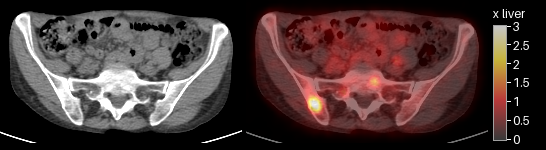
FDG PET/CT, axial view; CT on the left, PET fused with CT on the right.
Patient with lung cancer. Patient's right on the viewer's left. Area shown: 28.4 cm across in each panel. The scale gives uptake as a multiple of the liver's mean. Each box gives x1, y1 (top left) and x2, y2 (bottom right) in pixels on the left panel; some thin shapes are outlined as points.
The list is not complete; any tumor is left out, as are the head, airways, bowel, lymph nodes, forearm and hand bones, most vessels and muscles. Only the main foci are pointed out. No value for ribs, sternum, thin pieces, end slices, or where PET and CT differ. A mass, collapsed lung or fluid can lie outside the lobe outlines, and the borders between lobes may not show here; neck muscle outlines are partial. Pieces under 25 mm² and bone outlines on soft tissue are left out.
Pelvic level.
Left iliac artery at x1=142 y1=54 x2=150 y2=62. The right iliac artery is at x1=84 y1=57 x2=92 y2=63. Left iliac vein at x1=140 y1=64 x2=156 y2=75. Right iliac vein at x1=78 y1=63 x2=93 y2=72. Left deep back muscles, x1=120 y1=112 x2=145 y2=129, mean uptake 0.3 times the liver's. The right deep back muscles are at x1=86 y1=109 x2=110 y2=127, mean uptake 0.3 times the liver's. Left gluteus maximus, x1=168 y1=108 x2=196 y2=124, mean uptake 0.2 times the liver's. Right gluteus maximus: x1=41 y1=100 x2=64 y2=119. Left gluteus medius outline 224,47 228,48 228,60 211,92 192,105 178,107 178,102 189,87 212,65: mean uptake 0.3 times the liver's. Right gluteus medius outline 15,40 21,43 52,88 58,98 57,102 44,98 29,84 14,52: mean uptake 0.3 times the liver's. The left iliacus is at outline 207,49 205,60 194,71 182,78 171,76 174,70 186,66. Left psoas, x1=150 y1=48 x2=170 y2=68, mean uptake 0.4 times the liver's. The right iliopsoas is at x1=36 y1=47 x2=83 y2=73, mean uptake 0.4 times the liver's. Left ilium, outline 217,23 223,24 227,33 214,59 184,89 170,113 159,123 152,125 150,116 155,110 156,102 164,98 169,84 188,78 206,60 212,42 213,27, mean uptake 0.6 times the liver's. Right ilium outline 24,13 29,16 31,40 40,61 53,74 68,80 69,92 78,100 82,114 81,124 74,123 68,117 53,86 31,55 15,21 17,16: mean uptake 0.8 times the liver's outside the focus. Sacrum, x1=69 y1=70 x2=167 y2=119, mean uptake 0.9 times the liver's.
There is a focus of increased uptake in the right ilium (peak over 3 x liver, where the scale ends), at x1=63 y1=98 x2=73 y2=110.